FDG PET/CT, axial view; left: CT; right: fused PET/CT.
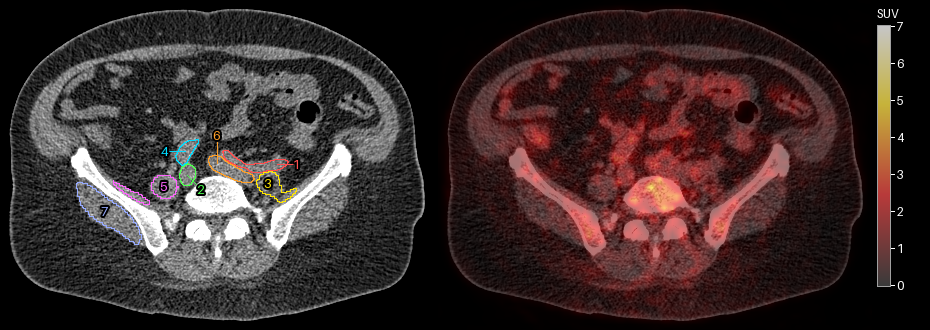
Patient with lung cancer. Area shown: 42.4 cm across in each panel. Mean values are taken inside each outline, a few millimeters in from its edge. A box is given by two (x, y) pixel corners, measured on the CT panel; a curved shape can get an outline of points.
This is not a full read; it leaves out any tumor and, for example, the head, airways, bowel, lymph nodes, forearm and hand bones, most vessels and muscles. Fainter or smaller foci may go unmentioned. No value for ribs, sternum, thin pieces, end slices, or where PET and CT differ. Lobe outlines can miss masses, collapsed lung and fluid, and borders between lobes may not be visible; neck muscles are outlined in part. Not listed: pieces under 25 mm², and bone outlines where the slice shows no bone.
Level of the iliac crests.
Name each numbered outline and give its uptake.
1: left iliac artery, SUVmean about 1.6
2: right iliac vein, SUVmean about 1.8
3: left iliopsoas, SUVmean about 1.4
4: right iliac artery, SUVmean about 2.1
5: right psoas and iliacus, SUVmean about 1.0
6: left iliac vein, SUVmean about 1.9
7: right gluteus medius, SUVmean about 0.8
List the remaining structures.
Left deep back muscles: (225, 239)-(272, 278); SUVmean about 1.1
Right deep back muscles: (165, 237)-(212, 279); SUVmean about 0.8
Left gluteus medius: (293, 179)-(347, 238); SUVmean about 0.7
Left ilium: outline (337, 143) (342, 143) (349, 151) (349, 173) (339, 174) (301, 206) (293, 217) (284, 244) (276, 250) (266, 239) (274, 209) (289, 202) (316, 178) (327, 165); SUVmean about 1.9
Right ilium: outline (80, 146) (84, 146) (96, 170) (109, 185) (156, 212) (167, 240) (167, 245) (158, 255) (146, 247) (145, 237) (133, 215) (80, 176) (71, 164) (71, 157); SUVmean about 2.0
Sacrum: (165, 214)-(181, 230) and (188, 220)-(202, 230) and (257, 214)-(264, 222)
Vertebra: (186, 177)-(249, 211) and (225, 223)-(242, 239) and (193, 226)-(210, 239); SUVmean about 2.9